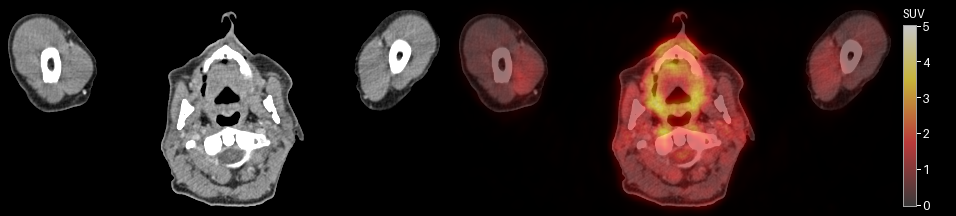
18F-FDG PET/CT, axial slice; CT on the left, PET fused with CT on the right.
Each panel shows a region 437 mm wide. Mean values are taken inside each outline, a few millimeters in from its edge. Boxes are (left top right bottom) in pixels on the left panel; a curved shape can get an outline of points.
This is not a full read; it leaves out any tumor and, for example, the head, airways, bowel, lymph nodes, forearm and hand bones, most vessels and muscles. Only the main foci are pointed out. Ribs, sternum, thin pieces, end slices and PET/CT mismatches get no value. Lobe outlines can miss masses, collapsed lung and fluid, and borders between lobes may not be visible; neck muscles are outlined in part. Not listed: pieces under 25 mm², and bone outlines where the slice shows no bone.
Level of the upper cervical spine.
Structures:
Left humerus: (389 40 410 74); mean SUV 0.5
Right humerus: (41 48 60 83); mean SUV 0.5
Cervical vertebrae (parts of two levels): (224 128 269 150) and (222 133 232 144) and (204 134 220 153) and (186 140 195 147) and (232 159 245 167); mean SUV 1.6
Increased uptake at the level of the upper neck, over 4 cm in front of the spine, near the midline covers (194 42 254 117) (SUV up to 3.9 here). Focal uptake at the level of the upper neck, right of the midline, next to the spine, at (206 124 220 136): SUV up to 3.8 here. Focal uptake at the level of the upper neck, over 4 cm in front of the spine, near the midline, at (227 41 245 56): SUV up to 3.0 here. Focal uptake at the level of the upper neck, left of the midline, next to the spine, at (237 125 245 130): SUV up to 2.9 here. Uptake next to a vertebra can come from degenerative change or muscle, though infection, inflammation or a tumor can look alike.